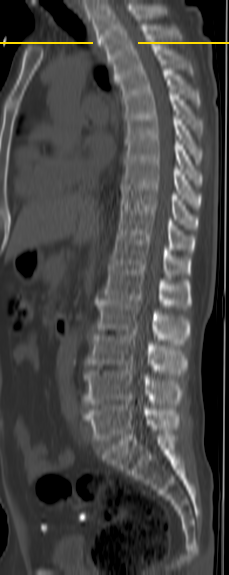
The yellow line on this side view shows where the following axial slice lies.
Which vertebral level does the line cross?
Level: T3.
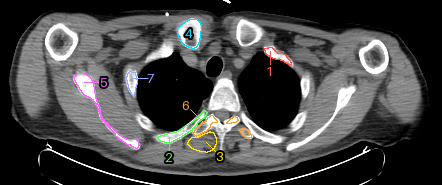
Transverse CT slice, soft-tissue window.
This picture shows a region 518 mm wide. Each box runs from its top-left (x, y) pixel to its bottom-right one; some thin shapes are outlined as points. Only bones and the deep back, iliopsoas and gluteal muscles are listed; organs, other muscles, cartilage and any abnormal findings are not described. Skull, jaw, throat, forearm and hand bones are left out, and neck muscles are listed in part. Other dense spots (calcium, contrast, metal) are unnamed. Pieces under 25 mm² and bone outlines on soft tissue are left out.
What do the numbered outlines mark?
1: left 1st rib
2: right 4th rib
3: right deep back muscles
4: right clavicle
5: right scapula
6: T4 vertebra
7: right 2nd rib
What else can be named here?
T3 vertebra: (209, 81) to (239, 110) and (212, 123) to (236, 142)
Left 2nd rib: (300, 78) to (308, 97)
Left 3rd rib: (293, 112) to (306, 128)
Left 4th rib: outline (240, 111) (259, 129) (283, 139) (280, 142) (272, 143) (254, 135) (242, 121)
Right 1st rib: (146, 46) to (171, 61)
Right 3rd rib: (138, 115) to (151, 129)
Left clavicle: (236, 20) to (263, 45)
Left humerus: (359, 39) to (388, 73)
Right humerus: (45, 23) to (77, 60)
Left scapula: outline (350, 85) (354, 86) (354, 90) (328, 124) (308, 141) (289, 149) (287, 147) (290, 143) (309, 137) (332, 116) (340, 90)
Left deep back muscles: (226, 130) to (249, 151)